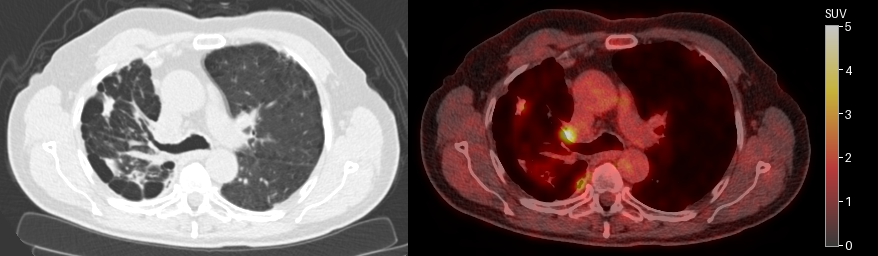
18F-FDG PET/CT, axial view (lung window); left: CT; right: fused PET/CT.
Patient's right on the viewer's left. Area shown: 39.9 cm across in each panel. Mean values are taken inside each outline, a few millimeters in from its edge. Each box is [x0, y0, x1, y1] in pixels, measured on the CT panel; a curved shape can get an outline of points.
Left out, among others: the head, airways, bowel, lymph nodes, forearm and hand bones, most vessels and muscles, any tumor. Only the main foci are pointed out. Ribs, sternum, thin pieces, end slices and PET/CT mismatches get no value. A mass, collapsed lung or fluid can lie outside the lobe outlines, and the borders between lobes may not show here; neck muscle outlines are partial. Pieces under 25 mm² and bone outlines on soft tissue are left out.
Thoracic level.
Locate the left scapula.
Outline 348,161 357,165 356,170 345,177 342,186 333,195 320,204 310,207 297,221 297,218 307,206 322,201 340,185 344,167.
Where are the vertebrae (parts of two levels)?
At [181, 164, 211, 189] and [158, 195, 189, 217] and [199, 195, 229, 220] and [192, 221, 197, 237].
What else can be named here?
Aorta: [164, 72, 204, 112] and [205, 148, 237, 183]; SUVmean 1.8
Pulmonary artery: [208, 105, 232, 140]
Right ribs: [91, 65, 114, 84] and [73, 99, 83, 126] and [79, 150, 92, 183] and outline 175,186 179,191 178,199 152,214 127,211 110,203 110,199 128,202 160,199 168,196
Left upper lobe: [204, 42, 323, 166]; SUVmean 0.4
Left lower lobe: [221, 155, 314, 211]; SUVmean 0.5
Right upper lobe: [81, 59, 174, 200]; SUVmean 0.8
Right scapula: outline 50,141 55,143 55,152 62,174 95,204 99,213 94,213 90,201 82,193 74,190 59,174 54,157 43,147 44,143
Left ribs: [288, 52, 314, 78] and [324, 112, 331, 149] and [298, 178, 315, 201] and outline 214,187 224,200 240,209 283,214 274,220 237,219 211,200 210,192
Right deep back muscles: [153, 215, 189, 232]; SUVmean 1.0
Left deep back muscles: [199, 216, 235, 234]; SUVmean 1.0
Sternum: [194, 34, 224, 48]
There is a focus of increased uptake in the chest, right of the midline, next to the right upper lobe (peak above SUV 5, the top of the scale), at [148, 128, 162, 142].